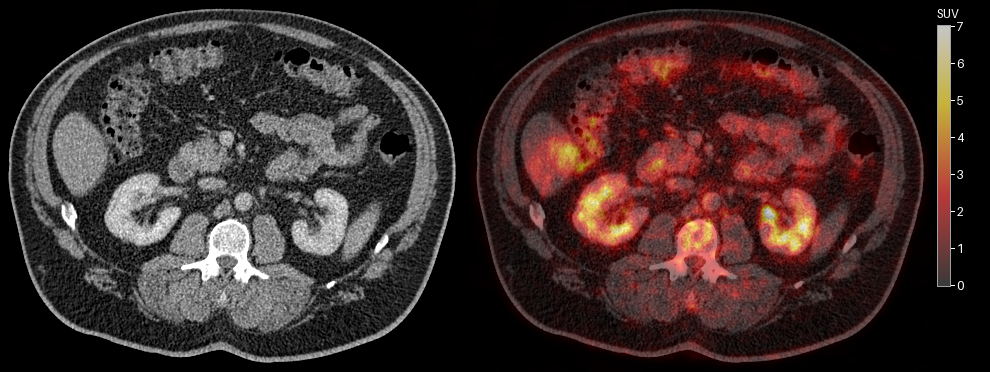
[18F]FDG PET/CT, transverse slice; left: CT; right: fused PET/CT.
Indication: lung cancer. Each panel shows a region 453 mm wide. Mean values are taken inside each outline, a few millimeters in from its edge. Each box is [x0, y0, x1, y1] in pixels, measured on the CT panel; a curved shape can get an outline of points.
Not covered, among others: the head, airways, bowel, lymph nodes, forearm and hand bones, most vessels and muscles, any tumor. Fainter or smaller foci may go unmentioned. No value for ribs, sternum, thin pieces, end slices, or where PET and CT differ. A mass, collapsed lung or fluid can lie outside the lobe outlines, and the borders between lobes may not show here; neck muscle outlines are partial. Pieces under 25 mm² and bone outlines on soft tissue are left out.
The slice passes through the abdomen.
Anatomy and uptake:
Left kidney: [291, 188, 347, 255]; mean SUV 3.8
Right kidney: [105, 172, 180, 244]; mean SUV 3.6
Liver: [53, 112, 107, 195]; mean SUV 1.6 outside the focus
Pancreas: [184, 136, 229, 171]; mean SUV 1.8
Spleen: [344, 206, 377, 258]
Aorta: [234, 192, 252, 210]; mean SUV 1.8
IVC: [199, 177, 224, 190]
Left paraspinal muscles: [231, 277, 304, 328]; mean SUV 0.8
Right paraspinal muscles: [142, 272, 218, 319]; mean SUV 0.7
Left psoas muscle: [253, 216, 283, 262]; mean SUV 1.1
Right psoas muscle: [171, 214, 206, 255]; mean SUV 0.8
Vertebra: outline 227,220 244,225 247,232 246,261 267,278 250,275 244,281 233,268 239,260 229,253 221,253 213,259 218,267 214,267 206,279 202,278 198,267 182,268 207,258 211,231; mean SUV 3.2
Right rib: [62, 205, 76, 227]
Left ribs: [376, 236, 387, 251] and [328, 282, 334, 287]
On PET there is increased uptake at [293, 206, 343, 250], in or next to the left kidney (peak above the display maximum of SUV 7). On PET there is increased uptake at [110, 186, 143, 229] and [142, 223, 162, 238], in or next to the right kidney (highest among them: SUV up to 6.3 here).
A focus of increased uptake lies in the liver, at [92, 144, 109, 163]; SUV up to 5.7 here.
Further areas of uptake in the abdomen or pelvis: [109, 164, 118, 170] and [187, 160, 192, 166]; highest among them: SUV up to 5.1 here.